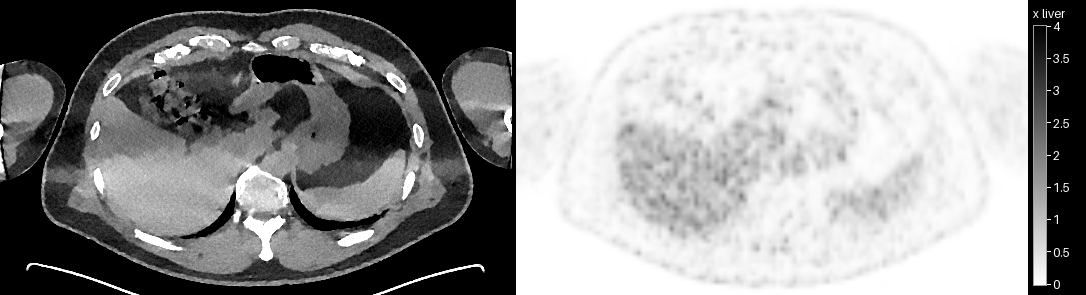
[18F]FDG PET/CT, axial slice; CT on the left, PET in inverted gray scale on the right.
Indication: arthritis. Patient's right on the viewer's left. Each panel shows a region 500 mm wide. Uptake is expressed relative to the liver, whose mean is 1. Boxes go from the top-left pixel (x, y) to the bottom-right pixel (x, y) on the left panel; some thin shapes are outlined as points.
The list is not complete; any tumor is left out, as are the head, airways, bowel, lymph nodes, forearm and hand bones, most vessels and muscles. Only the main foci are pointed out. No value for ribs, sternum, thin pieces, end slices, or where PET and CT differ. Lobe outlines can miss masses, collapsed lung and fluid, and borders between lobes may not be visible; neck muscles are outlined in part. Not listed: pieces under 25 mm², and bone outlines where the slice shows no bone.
Level of the lung bases and upper abdomen.
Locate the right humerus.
At (0, 127) to (2, 138).
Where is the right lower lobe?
Outline (233, 194) (234, 205) (229, 218) (214, 231) (210, 231) (206, 235) (196, 236) (198, 232) (208, 228) (222, 215).
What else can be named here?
Left deep back muscles: (272, 229) to (334, 265); mean uptake 0.2 times the liver's
Left ribs: (388, 74) to (405, 93) and (414, 124) to (422, 147) and (403, 174) to (414, 199) and (337, 231) to (371, 245)
Spleen: (304, 150) to (406, 221); mean uptake 0.8 times the liver's
Portal and splenic vein: (195, 130) to (221, 147)
Aorta: (262, 151) to (291, 176); mean uptake 1.0 times the liver's
Vertebrae (parts of two levels): (236, 170) to (266, 227) and (264, 216) to (283, 225) and outline (278, 223) (281, 223) (280, 227) (276, 228) (269, 237) (269, 250) (272, 256) (269, 259) (262, 259) (262, 240) (247, 225) (268, 229)
Right ribs: (103, 75) to (119, 96) and (91, 123) to (99, 139) and (94, 169) to (103, 194) and (232, 209) to (240, 223) and (137, 231) to (182, 250)
Sternum: (244, 43) to (262, 50)
Liver: (101, 97) to (275, 235); mean uptake on this slice 1.0 times the whole liver's mean
Left lower lobe: outline (290, 188) (294, 189) (298, 202) (307, 212) (324, 222) (347, 223) (380, 218) (370, 224) (344, 230) (321, 230) (296, 212) (290, 199)
Left humerus: (505, 107) to (511, 130)
Stomach: (230, 51) to (347, 173); mean uptake 0.4 times the liver's
Right deep back muscles: (192, 231) to (260, 267); mean uptake 0.3 times the liver's